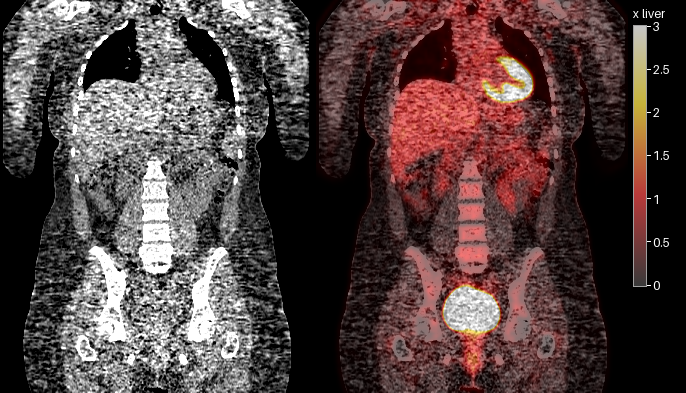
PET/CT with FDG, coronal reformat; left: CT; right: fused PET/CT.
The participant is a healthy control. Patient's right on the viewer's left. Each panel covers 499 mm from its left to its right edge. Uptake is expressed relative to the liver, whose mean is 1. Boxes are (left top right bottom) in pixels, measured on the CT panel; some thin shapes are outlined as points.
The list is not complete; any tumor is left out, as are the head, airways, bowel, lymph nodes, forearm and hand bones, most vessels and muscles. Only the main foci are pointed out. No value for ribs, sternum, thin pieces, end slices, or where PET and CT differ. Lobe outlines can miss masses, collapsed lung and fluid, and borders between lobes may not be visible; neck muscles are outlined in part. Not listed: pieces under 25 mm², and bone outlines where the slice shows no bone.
The plane lies in the middle of the trunk.
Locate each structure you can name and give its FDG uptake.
Left adrenal: (174 148 178 157). The right kidney is at (116 182 129 198). Liver (76 81 185 182): mean uptake on this slice 1.0 times the whole liver's mean. Lower lobe of the left lung: (217 91 234 106). Lower lobe of the right lung at (83 72 135 90). The middle lobe of the right lung is at (85 57 139 78), about 0.3 x liver. Upper lobe of the left lung, outline 182,19 198,31 204,31 221,51 223,62 228,69 231,90 219,93 215,78 189,49 186,37 180,30 179,25, about 0.3 x liver. Upper lobe of the right lung, (91 22 137 59), about 0.3 x liver. Pancreas, (178 135 207 150), about 0.8 x liver. The spleen is at (224 128 237 157), about 0.5 x liver. Stomach with its contents (174 104 219 140): about 0.7 x liver. The heart muscle is at outline 185,59 195,60 208,70 215,82 215,91 212,96 199,102 183,102 172,96 171,89 185,97 198,97 208,91 209,82 204,72 195,65 181,65, about 3.0 x liver. The left atrium is at (155 66 177 87). Right atrium (143 67 163 90): about 0.8 x liver. The left ventricle is at (173 66 208 96), about 2.1 x liver. Aorta (158 129 171 162) and (156 26 172 40): about 0.8 x liver. The IVC is at (131 135 150 163) and (144 88 158 100), about 0.8 x liver. The pulmonary artery is at (157 40 180 52), about 0.9 x liver. Left gluteus maximus (224 349 248 392) and (242 305 246 326): about 0.2 x liver. The right gluteus maximus is at (65 289 87 392), about 0.2 x liver. Left gluteus medius (214 257 242 329): about 0.2 x liver. Right gluteus medius (71 255 101 338): about 0.3 x liver. The left gluteus minimus is at (213 301 226 326). The right gluteus minimus is at outline 103,290 106,295 105,303 93,323 93,326 88,327. Left psoas muscle, (168 180 194 253), about 0.2 x liver. The left iliopsoas muscle is at (190 254 207 273). The right psoas muscle is at (115 185 142 251), about 0.2 x liver. Right iliopsoas muscle: (106 248 119 263). Left iliac bone and acetabulum, outline 218,246 224,248 225,253 213,268 206,292 206,300 213,314 213,322 210,326 201,328 205,334 204,339 190,341 188,339 188,327 190,326 194,308 191,290 194,282 204,273 207,261, about 0.5 x liver. The left ischiopubic ramus is at (177 353 187 364). Right iliac bone and acetabulum, (90 246 125 341), about 0.5 x liver. The right ischiopubic ramus is at (127 353 134 364). The sacrum is at (144 264 168 273), about 0.5 x liver. Left femur, (221 331 238 358) and (199 321 214 338), about 0.1 x liver. The right femur is at (76 336 95 360) and (97 323 112 336), about 0.1 x liver. The left humerus is at (246 1 253 11). Right humerus, (52 0 68 17), about 0.3 x liver. Left scapula, (221 0 249 18), about 0.4 x liver. Right scapula (63 0 89 20): about 0.4 x liver. Vertebrae (parts of five levels), (143 161 164 178) and (141 182 167 198) and (141 204 168 219) and (143 223 170 241) and (139 243 171 261), about 0.8 x liver. Right ribs at (118 21 126 30) and (100 35 106 42) and (86 51 91 58) and (80 65 84 71) and (77 76 81 84) and (79 91 81 99) and (74 106 78 113) and (73 123 76 132) and (71 148 74 154) and (75 175 76 181). Left ribs at (188 18 196 25) and (208 31 213 37) and (222 48 226 55) and (228 63 231 69) and (232 78 235 84) and (235 91 237 99) and (235 106 238 115) and (236 125 239 132) and (238 150 240 157) and (233 176 236 182).
Further areas of uptake in the abdomen or pelvis: (127 286 183 332); peak above the display maximum of 3 x liver.